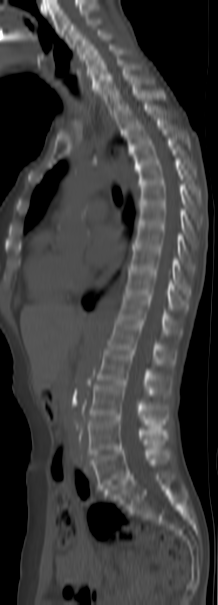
CT, side view through the middle of the spine, bone window.
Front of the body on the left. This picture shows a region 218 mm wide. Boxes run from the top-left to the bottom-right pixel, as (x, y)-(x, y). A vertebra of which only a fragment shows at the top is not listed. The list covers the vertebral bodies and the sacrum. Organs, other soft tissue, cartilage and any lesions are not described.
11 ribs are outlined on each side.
Levels are numbered from the top of the neck down, with 7 cervical, then 12 thoracic (whether or not they carry ribs), then lumbar. Counted this way, this spine has four lumbar vertebrae, the last being L4. Other ways of numbering can give other names.
C2 at (47, 0)-(70, 34) (only partly shown). C3 at (67, 30)-(80, 44). C4: (77, 40)-(90, 55). C5: (87, 53)-(100, 69). C6 at (92, 65)-(108, 81). C7: (97, 80)-(115, 95). T1 at (108, 95)-(123, 110). T2 at (116, 113)-(135, 130). The T3 vertebra is at (127, 129)-(147, 145). The T4 vertebra is at (134, 145)-(155, 164). The T5 vertebra is at (138, 163)-(162, 184). The T6 vertebra is at (141, 185)-(164, 204). T7: (139, 205)-(165, 224). The T8 vertebra is at (136, 228)-(163, 249). The T9 vertebra is at (130, 250)-(160, 274). T10: (125, 275)-(155, 299). T11 at (118, 300)-(148, 324). The T12 vertebra is at (108, 325)-(141, 354). The L1 vertebra is at (97, 355)-(130, 384). L2: (90, 385)-(122, 419). The L3 vertebra is at (89, 420)-(121, 454). L4: (91, 455)-(128, 484). The sacrum and coccyx are at (104, 475)-(199, 594).